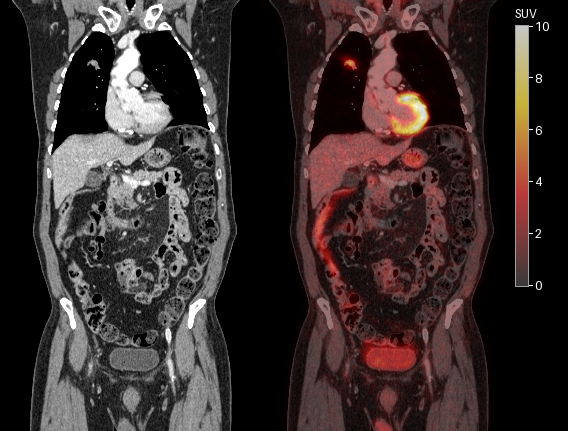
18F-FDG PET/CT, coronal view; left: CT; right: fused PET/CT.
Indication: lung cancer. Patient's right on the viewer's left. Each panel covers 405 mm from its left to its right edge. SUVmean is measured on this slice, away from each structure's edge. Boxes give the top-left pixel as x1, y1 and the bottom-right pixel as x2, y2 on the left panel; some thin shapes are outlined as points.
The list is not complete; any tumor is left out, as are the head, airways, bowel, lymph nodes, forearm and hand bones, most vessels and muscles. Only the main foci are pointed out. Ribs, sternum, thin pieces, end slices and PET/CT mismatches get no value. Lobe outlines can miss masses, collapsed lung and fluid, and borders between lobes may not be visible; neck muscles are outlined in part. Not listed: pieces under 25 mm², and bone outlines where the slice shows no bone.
The plane lies in the middle of the trunk.
Urinary bladder, x1=110 y1=348 x2=156 y2=370, peak SUV 4.3 in this picture. Gallbladder x1=85 y1=171 x2=102 y2=186: SUVmean 0.7. Liver, x1=52 y1=133 x2=153 y2=208, SUVmean 2.0. The left lower lobe is at x1=194 y1=123 x2=208 y2=127. The right lower lobe is at outline 86,119 95,125 106,126 106,129 95,132 68,133 52,150 57,123 85,121, SUVmean 0.3. The right middle lobe is at x1=57 y1=89 x2=106 y2=125, SUVmean 0.3. The left upper lobe is at x1=138 y1=31 x2=205 y2=124, SUVmean 0.3. Right upper lobe x1=62 y1=31 x2=113 y2=92: SUVmean 0.4. The pancreas is at x1=114 y1=181 x2=134 y2=208 and x1=128 y1=170 x2=161 y2=182, SUVmean 1.7. The stomach is at x1=144 y1=148 x2=170 y2=167, SUVmean 3.2. The left thyroid lobe is at x1=132 y1=5 x2=137 y2=15. Right thyroid lobe at x1=119 y1=1 x2=131 y2=15. Myocardium outline 148,91 159,93 168,104 170,111 170,118 165,127 155,133 141,133 138,131 135,128 133,118 133,114 139,123 146,128 154,127 163,120 164,110 161,104 154,99 143,96: SUVmean 8.1. Right atrium, x1=102 y1=89 x2=132 y2=135, SUVmean 1.7. Left ventricle, x1=131 y1=97 x2=163 y2=127, SUVmean 3.7. Aorta x1=111 y1=48 x2=139 y2=109: SUVmean 1.7. Left external iliac or femoral artery: x1=168 y1=357 x2=172 y2=377. Right external iliac or femoral artery at x1=89 y1=363 x2=90 y2=372. The portal and splenic vein is at x1=121 y1=175 x2=149 y2=187 and x1=107 y1=160 x2=113 y2=167. The pulmonary artery is at x1=128 y1=70 x2=143 y2=84, SUVmean 1.7. The left gluteus minimus is at x1=194 y1=314 x2=200 y2=324. The right gluteus minimus is at x1=64 y1=320 x2=66 y2=325. Left iliopsoas, x1=175 y1=312 x2=193 y2=376, SUVmean 0.9. Right iliopsoas x1=69 y1=320 x2=87 y2=369: SUVmean 0.9. The left ilium is at x1=188 y1=298 x2=204 y2=328, SUVmean 1.2. Right ilium, x1=60 y1=297 x2=75 y2=328, SUVmean 0.9. Left clavicle x1=144 y1=3 x2=161 y2=28: SUVmean 1.1. Right clavicle x1=98 y1=6 x2=119 y2=31: SUVmean 1.1. The right ribs are at x1=91 y1=24 x2=104 y2=32 and x1=81 y1=36 x2=87 y2=43 and x1=69 y1=53 x2=73 y2=60 and x1=62 y1=68 x2=66 y2=77 and x1=57 y1=84 x2=61 y2=92 and x1=54 y1=100 x2=59 y2=109 and x1=51 y1=119 x2=56 y2=130 and x1=48 y1=144 x2=51 y2=154 and x1=48 y1=168 x2=50 y2=177. Left ribs: x1=158 y1=22 x2=170 y2=30 and x1=174 y1=37 x2=179 y2=43 and x1=187 y1=52 x2=191 y2=58 and x1=194 y1=68 x2=198 y2=77 and x1=201 y1=88 x2=204 y2=94 and x1=203 y1=104 x2=209 y2=113 and x1=208 y1=123 x2=214 y2=131 and x1=215 y1=144 x2=218 y2=154 and x1=216 y1=170 x2=220 y2=178.
On PET there is increased uptake at x1=118 y1=358 x2=123 y2=363, in or next to the urinary bladder (peak SUV 4.3 in this picture).
A focus of increased uptake lies in the right lung field, in or next to the right upper lobe, at x1=86 y1=58 x2=98 y2=68; peak SUV 5.7 in this picture.
There is increased uptake outside the named organs at x1=61 y1=215 x2=67 y2=226 (peak SUV 4.6 in this picture).